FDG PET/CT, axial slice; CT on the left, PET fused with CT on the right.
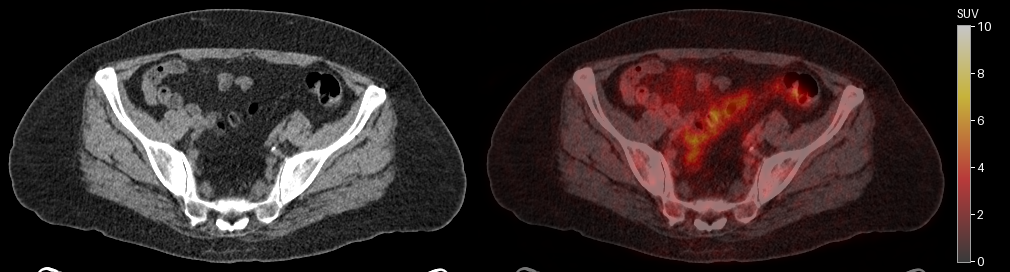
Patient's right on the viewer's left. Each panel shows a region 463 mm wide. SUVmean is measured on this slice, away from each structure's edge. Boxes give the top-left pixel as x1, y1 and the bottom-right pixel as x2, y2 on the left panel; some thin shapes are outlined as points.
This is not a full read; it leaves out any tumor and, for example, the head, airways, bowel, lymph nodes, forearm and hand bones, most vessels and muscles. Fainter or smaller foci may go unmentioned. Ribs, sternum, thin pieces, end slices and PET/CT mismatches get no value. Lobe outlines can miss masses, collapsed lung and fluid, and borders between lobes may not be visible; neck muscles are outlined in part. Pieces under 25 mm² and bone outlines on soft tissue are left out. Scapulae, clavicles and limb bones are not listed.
The slice passes through the pelvis.
Left iliac artery at x1=293 y1=111 x2=300 y2=118. The left iliac vein is at x1=278 y1=130 x2=286 y2=142. Right iliac vein at x1=188 y1=117 x2=201 y2=129. Left gluteus maximus, outline 376,177 383,177 387,183 377,198 305,222 289,232 281,233 276,229 282,217 314,199, SUVmean 0.7. Right gluteus maximus outline 82,156 107,166 131,185 172,200 180,208 186,226 173,229 94,192 82,175 79,162: SUVmean 0.6. Left gluteus medius outline 382,111 387,111 392,117 386,161 375,170 318,189 316,182 319,177 342,154 354,150 367,138: SUVmean 0.7. Right gluteus medius x1=82 y1=100 x2=153 y2=181: SUVmean 0.8. Left gluteus minimus: x1=333 y1=128 x2=367 y2=156. Right gluteus minimus: outline 97,91 103,94 116,118 138,142 140,150 108,121. Left iliopsoas x1=285 y1=99 x2=361 y2=150: SUVmean 1.1. The right iliopsoas is at x1=122 y1=94 x2=187 y2=142, SUVmean 1.1. Left hip bone, outline 370,85 384,91 383,101 375,106 354,138 326,157 304,190 282,202 281,177 285,163 298,154 320,150 343,136 358,119 362,99, SUVmean 1.5. Right hip bone, outline 107,66 115,71 116,89 130,121 145,136 166,143 180,154 186,174 183,195 171,192 159,179 141,140 114,113 102,86 96,81 97,71, SUVmean 1.5. Sacrum outline 184,159 192,174 195,195 204,202 264,202 278,177 281,207 277,216 265,222 258,219 255,210 248,209 241,214 247,219 246,226 221,229 216,224 221,213 207,207 206,219 193,226 185,213 188,174: SUVmean 1.7.
There is increased uptake at x1=207 y1=132 x2=229 y2=160, x1=231 y1=109 x2=252 y2=133 and x1=253 y1=96 x2=268 y2=105 (highest among them: peak SUV 6.1 in this picture).